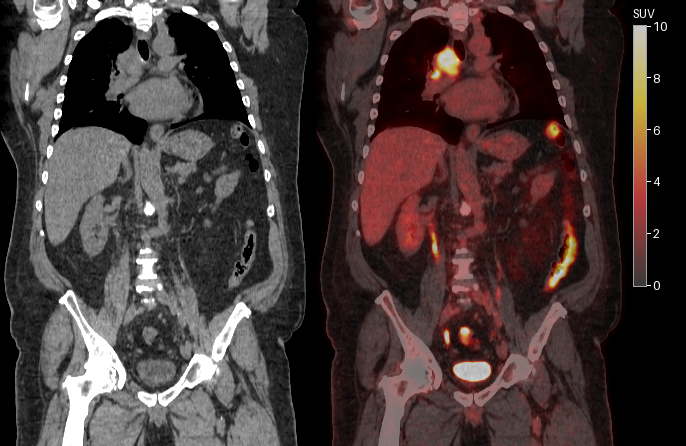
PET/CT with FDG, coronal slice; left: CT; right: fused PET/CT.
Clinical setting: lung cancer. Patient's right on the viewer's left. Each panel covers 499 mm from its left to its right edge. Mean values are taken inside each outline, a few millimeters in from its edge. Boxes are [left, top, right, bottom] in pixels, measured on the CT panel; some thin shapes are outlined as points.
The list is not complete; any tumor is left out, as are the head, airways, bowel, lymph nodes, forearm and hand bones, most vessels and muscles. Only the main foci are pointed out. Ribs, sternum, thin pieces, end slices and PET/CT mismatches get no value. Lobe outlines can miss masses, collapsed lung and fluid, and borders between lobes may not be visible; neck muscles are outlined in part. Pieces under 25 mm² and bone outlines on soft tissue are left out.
The plane lies in the middle of the trunk.
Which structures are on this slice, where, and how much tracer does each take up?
Outlined structures:
- Left adrenal gland: [175, 185, 176, 191]
- Right adrenal gland: [118, 175, 128, 183]
- Urinary bladder: [137, 360, 174, 384]; peak above SUV 10, the top of the scale
- Right kidney: [80, 196, 107, 256]; SUVmean 2.6
- Liver: [44, 126, 129, 244]; SUVmean 2.3
- Left lower lobe: [196, 108, 250, 127] and [171, 122, 181, 127]; SUVmean 0.4
- Right lower lobe: [56, 100, 146, 142]; SUVmean 0.7
- Right middle lobe: [63, 91, 109, 106]
- Left upper lobe: [168, 12, 243, 111]; SUVmean 0.6
- Right upper lobe: [65, 17, 131, 97]; SUVmean 0.6
- Pancreas: [174, 163, 195, 176]; SUVmean 1.4
- Stomach: [161, 129, 212, 160]; SUVmean 1.7
- Left atrium: [131, 79, 184, 118]; SUVmean 1.8
- Aorta: [139, 142, 167, 230] and [153, 37, 173, 53]; SUVmean 1.8
- Left iliac artery: outline 170,294 173,294 176,305 181,311 184,326 181,326 178,321 177,313 171,309
- Left external iliac artery: [185, 339, 191, 349]
- Left iliac vein: [154, 290, 170, 305]; SUVmean 2.0
- Left external iliac vein: [180, 345, 189, 358]; SUVmean 1.5
- Right iliac vein: [124, 301, 135, 324]; SUVmean 1.8
- Inferior vena cava: [122, 156, 129, 174]
- Portal and splenic vein: [178, 177, 184, 183]
- Pulmonary artery: [112, 75, 135, 93] and [158, 58, 173, 71]; SUVmean 1.9
- Left gluteus medius: [246, 329, 256, 356]
- Right gluteus medius: [41, 306, 70, 380]; SUVmean 0.5
- Left gluteus minimus: [230, 324, 247, 363]; SUVmean 0.5
- Right gluteus minimus: [66, 318, 84, 370]; SUVmean 0.6
- Left iliopsoas: [176, 282, 231, 352] and [216, 371, 231, 403]; SUVmean 0.5
- Right iliopsoas: [77, 255, 128, 344]; SUVmean 0.5
- Left hip bone: outline 238,303 244,304 249,310 249,314 247,317 243,316 238,320 221,358 217,361 210,359 206,379 200,380 192,387 183,387 166,405 161,405 158,401 158,394 173,387 181,379 193,355 204,355 211,358 214,341 228,323; SUVmean 1.1
- Right ilium and acetabulum: outline 67,290 71,290 78,309 87,323 106,341 115,353 125,374 125,384 123,386 117,386 118,378 108,368 103,366 86,368 88,350 80,327 65,304 59,302 59,299 65,295; SUVmean 1.1
- Right pubic bone: [138, 392, 155, 407]; SUVmean 1.1
- Right clavicle: [88, 0, 98, 9]
- Right femur: [62, 364, 114, 445]; SUVmean 0.7
- Left humerus: [228, 0, 237, 1]
- Right humerus: [33, 0, 62, 20]; SUVmean 0.7
- Right scapula: [37, 17, 59, 29] and [68, 0, 75, 8] and [25, 86, 28, 99]; SUVmean 1.1
- Vertebrae (parts of six levels): [124, 0, 131, 4] and [149, 0, 154, 1] and [137, 3, 146, 8] and [132, 9, 151, 25] and [138, 26, 146, 30] and [140, 248, 149, 253] and [136, 259, 156, 277] and [136, 287, 146, 291]; SUVmean 1.9
- Right ribs: [95, 7, 130, 20] and [74, 31, 83, 39] and [65, 56, 71, 64] and [60, 77, 65, 85] and [57, 94, 63, 102] and [54, 110, 60, 118] and [52, 126, 57, 135] and [47, 147, 51, 158] and [42, 171, 46, 183] and [35, 201, 40, 211] and [40, 231, 42, 235]
- Left ribs: [182, 5, 196, 15] and [153, 9, 160, 15] and [208, 23, 217, 29] and [223, 42, 230, 51] and [230, 63, 237, 71] and [236, 80, 243, 88] and [243, 96, 248, 106] and [248, 115, 254, 128] and [258, 142, 263, 153] and [264, 170, 269, 181] and [268, 206, 273, 216]
Increased uptake in or close to the right kidney lies at [90, 234, 95, 240]; peak SUV 4.5 in this picture.
A focus of increased uptake lies in the chest, right of the midline, next to the right upper lobe and the pulmonary artery, at [113, 45, 143, 79]; peak above SUV 10, the top of the scale. A focus of increased uptake lies in the chest, left of the midline, next to the left lower lobe, at [231, 121, 243, 135]; peak SUV 8.3 in this picture.
There is increased uptake outside the named organs at [232, 226, 260, 288], [144, 327, 153, 344] and [127, 329, 133, 344] (brightest of these: peak above SUV 10, the top of the scale). Uptake is also increased at [115, 233, 121, 258] (peak above SUV 10, the top of the scale).